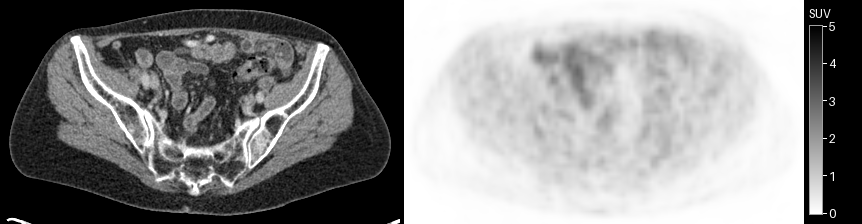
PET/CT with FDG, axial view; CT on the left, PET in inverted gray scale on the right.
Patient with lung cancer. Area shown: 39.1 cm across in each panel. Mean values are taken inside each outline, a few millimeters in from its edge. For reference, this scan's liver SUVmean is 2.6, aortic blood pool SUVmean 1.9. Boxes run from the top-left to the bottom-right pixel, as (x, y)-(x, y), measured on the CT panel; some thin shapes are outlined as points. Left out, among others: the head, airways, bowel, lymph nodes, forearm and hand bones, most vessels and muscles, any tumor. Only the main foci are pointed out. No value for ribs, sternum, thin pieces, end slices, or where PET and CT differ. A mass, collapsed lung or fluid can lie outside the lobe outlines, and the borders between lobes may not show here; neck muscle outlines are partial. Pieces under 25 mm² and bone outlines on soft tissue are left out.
The slice passes through the pelvis.
Left iliac artery: (256, 91)-(263, 101). The right iliac artery is at (141, 71)-(148, 87). The left iliac vein is at (246, 95)-(255, 107). The right iliac vein is at (149, 77)-(158, 88). Left gluteus maximus outline (316, 139) (331, 139) (332, 142) (326, 150) (293, 162) (263, 181) (244, 187) (244, 180) (279, 152): mean SUV 0.6. The right gluteus maximus is at outline (61, 122) (83, 126) (142, 159) (154, 184) (147, 184) (109, 159) (64, 141) (56, 128), mean SUV 0.7. The left gluteus medius is at outline (335, 69) (342, 71) (348, 80) (348, 121) (335, 130) (307, 134) (278, 147) (279, 140) (290, 128) (329, 98), mean SUV 0.7. Right gluteus medius, outline (55, 60) (60, 62) (65, 81) (78, 98) (111, 120) (120, 129) (121, 138) (112, 138) (86, 122) (73, 121) (59, 113) (49, 93) (49, 68), mean SUV 0.8. Left gluteus minimus, outline (327, 57) (334, 65) (328, 93) (305, 116) (292, 122) (293, 115) (305, 108) (320, 88), mean SUV 0.7. Right gluteus minimus outline (67, 48) (71, 48) (74, 55) (81, 82) (106, 106) (109, 114) (102, 113) (82, 98) (67, 78) (64, 70) (64, 51): mean SUV 0.9. Left iliopsoas muscle, outline (309, 51) (314, 51) (314, 58) (300, 90) (285, 104) (267, 107) (259, 80) (271, 77) (275, 83) (286, 82) (301, 67), mean SUV 0.9. Right iliopsoas muscle (90, 51)-(140, 96): mean SUV 0.9. Left iliac bone outline (320, 43) (328, 46) (328, 51) (314, 96) (292, 115) (268, 153) (250, 168) (247, 165) (247, 145) (258, 128) (256, 120) (285, 105) (301, 90): mean SUV 1.1. Right iliac bone, outline (75, 35) (85, 46) (98, 78) (145, 112) (143, 119) (149, 141) (143, 151) (135, 147) (110, 108) (99, 101) (82, 81) (78, 57) (70, 39), mean SUV 1.1. Sacrum (146, 112)-(257, 195): mean SUV 0.8.